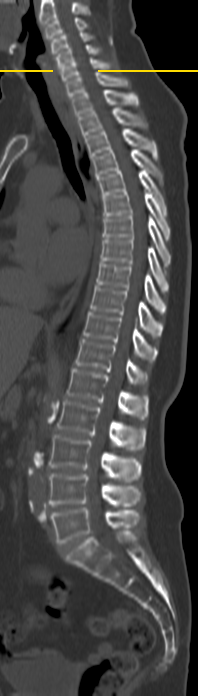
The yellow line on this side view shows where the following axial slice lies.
The line runs through the body of C6.
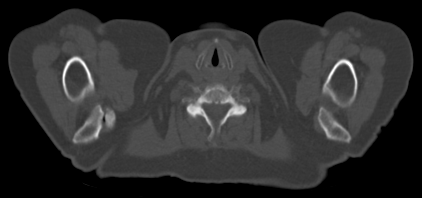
Transverse CT slice, bone window.
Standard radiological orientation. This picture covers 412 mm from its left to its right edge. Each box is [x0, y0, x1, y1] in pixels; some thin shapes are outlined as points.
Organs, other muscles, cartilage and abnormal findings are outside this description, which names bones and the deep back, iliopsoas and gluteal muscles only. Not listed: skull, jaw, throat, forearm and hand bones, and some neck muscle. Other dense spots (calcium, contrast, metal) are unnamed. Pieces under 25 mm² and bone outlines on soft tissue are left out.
Anatomy:
- C6 vertebra: outline 217,84 227,90 239,87 238,92 230,95 239,106 246,107 246,111 230,115 219,126 219,131 208,139 210,124 202,115 191,115 187,107 193,104 193,109 199,108 196,101 200,93 193,87 202,92 and [239, 98, 249, 102] and [182, 98, 193, 102]
- Right clavicle: [103, 110, 115, 127]
- Left humerus: [321, 58, 357, 108]
- Right humerus: [62, 55, 95, 104]
- Left scapula: [318, 106, 350, 142]
- Right scapula: [73, 103, 103, 143]
- Left deep back muscles (part): [223, 121, 247, 145]
- Right deep back muscles (part): [179, 121, 204, 143]